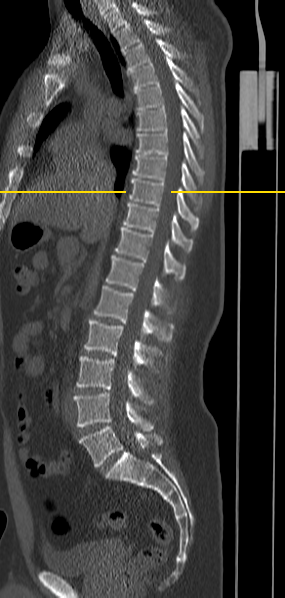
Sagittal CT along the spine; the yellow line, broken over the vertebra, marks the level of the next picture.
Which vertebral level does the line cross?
The line runs through the body of T9.
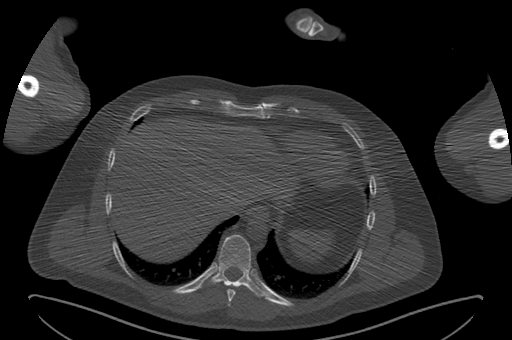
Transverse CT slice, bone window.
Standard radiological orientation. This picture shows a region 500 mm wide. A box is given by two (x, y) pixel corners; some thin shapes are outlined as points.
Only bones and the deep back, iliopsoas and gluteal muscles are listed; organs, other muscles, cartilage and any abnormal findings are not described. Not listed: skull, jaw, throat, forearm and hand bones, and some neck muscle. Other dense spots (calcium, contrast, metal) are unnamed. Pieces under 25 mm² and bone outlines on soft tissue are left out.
The part of T8 is at (228, 290)-(234, 301). T9 vertebra at (209, 234)-(262, 296). Left 5th rib: (343, 123)-(364, 148). The left 6th rib is at (369, 176)-(376, 195). The left 7th rib is at (366, 211)-(374, 228). The left 8th rib is at (340, 248)-(362, 284). Left 9th rib at outline (252, 269) (264, 285) (293, 304) (280, 304) (264, 297) (260, 287) (251, 276). Right 5th rib: (131, 105)-(150, 121). Right 6th rib: (107, 148)-(114, 170). Right 7th rib at (106, 193)-(111, 213). The right 8th rib is at (112, 242)-(131, 276). Right 9th rib: outline (214, 263) (217, 265) (215, 272) (199, 288) (191, 292) (174, 292) (180, 286) (196, 279). Sternum: (231, 104)-(262, 117). Left humerus: (487, 128)-(508, 149). The right humerus is at (18, 74)-(39, 97). Left deep back muscles: (234, 290)-(277, 318). The right deep back muscles are at (183, 286)-(225, 307).